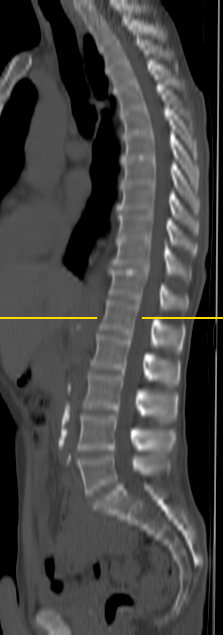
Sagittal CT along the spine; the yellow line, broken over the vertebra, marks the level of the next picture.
The slice is at L1.
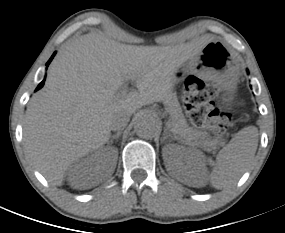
Axial CT, soft-tissue window.
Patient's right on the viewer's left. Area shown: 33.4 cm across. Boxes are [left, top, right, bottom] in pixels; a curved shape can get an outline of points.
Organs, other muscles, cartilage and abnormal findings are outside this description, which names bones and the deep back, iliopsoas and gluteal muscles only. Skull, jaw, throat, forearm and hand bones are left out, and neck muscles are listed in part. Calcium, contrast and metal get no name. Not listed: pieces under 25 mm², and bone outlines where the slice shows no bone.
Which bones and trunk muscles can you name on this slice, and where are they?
Anatomy:
L1 vertebra: [122, 140, 158, 193]
Left 8th rib: [251, 78, 260, 94]
Left 9th rib: [260, 104, 267, 114]
Left 10th rib: [262, 134, 267, 146]
Left 11th rib: [238, 173, 248, 185]
Left 12th rib: [192, 194, 210, 200]
Right 8th rib: [34, 68, 43, 83]
Right 9th rib: [20, 93, 28, 103]
Right 10th rib: [16, 126, 20, 140]
Right 11th rib: [35, 172, 46, 185]
Right 12th rib: [76, 195, 90, 201]
Left deep back muscles: [143, 187, 201, 214]
Right deep back muscles: [73, 189, 135, 213]